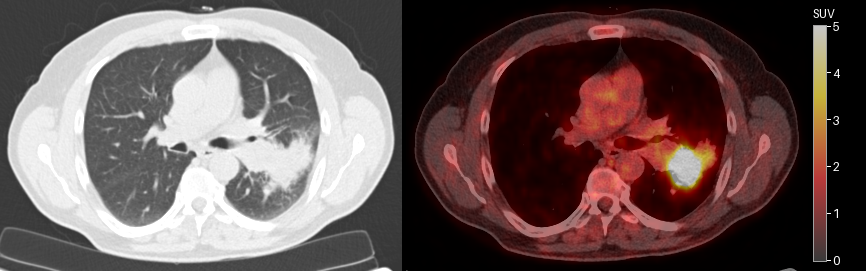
PET/CT with FDG, axial slice (lung window); left: CT; right: fused PET/CT.
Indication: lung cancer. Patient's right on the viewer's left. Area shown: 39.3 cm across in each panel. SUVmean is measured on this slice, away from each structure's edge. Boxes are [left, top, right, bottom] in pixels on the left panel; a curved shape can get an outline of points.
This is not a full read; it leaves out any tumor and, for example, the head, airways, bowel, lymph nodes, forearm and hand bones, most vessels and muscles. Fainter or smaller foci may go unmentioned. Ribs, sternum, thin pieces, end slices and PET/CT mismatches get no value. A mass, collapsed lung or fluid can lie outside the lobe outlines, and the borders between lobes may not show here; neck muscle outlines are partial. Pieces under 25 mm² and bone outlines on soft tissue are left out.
The slice passes through the chest.
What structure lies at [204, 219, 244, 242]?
Left paraspinal muscles, mean SUV 0.9.
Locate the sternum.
At [183, 24, 217, 39].
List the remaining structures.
Lower lobe of the left lung: [227, 168, 307, 219]; mean SUV 0.6
Upper lobe of the right lung: [84, 39, 212, 190]; mean SUV 0.4
Upper lobe of the left lung: [216, 39, 319, 148]; mean SUV 0.5
Right paraspinal muscles: [161, 219, 195, 242]; mean SUV 1.2
Pulmonary artery: [164, 69, 236, 139] and [239, 145, 261, 165]; mean SUV 1.7
Vertebrae (parts of two levels): [201, 169, 218, 188] and [181, 173, 201, 213] and [204, 196, 213, 212] and [196, 214, 207, 233] and [217, 216, 230, 222] and [168, 217, 183, 227]
Left ribs: [294, 54, 317, 82] and [321, 111, 329, 133] and [308, 160, 324, 201] and outline 220,188 222,199 229,207 255,222 269,223 269,229 254,229 232,219 214,200
Lower lobe of the right lung: [97, 151, 195, 225]; mean SUV 0.5
Left scapula: outline 357,134 363,139 363,147 352,157 333,189 322,195 349,160 353,140
Aorta: [174, 76, 206, 107] and [210, 151, 238, 179]; mean SUV 1.7
Right ribs: [87, 57, 107, 82] and [74, 111, 83, 133] and [76, 157, 89, 190] and outline 178,192 183,203 177,213 166,226 143,235 121,235 99,215 101,211 122,225 141,228 161,219 173,206
Right scapula: outline 42,144 49,148 53,169 64,180 69,191 78,201 66,193 51,168 40,158 38,148
Focal uptake in the chest, left of the midline, at [260, 144, 305, 189]: peak above the display maximum of SUV 5.